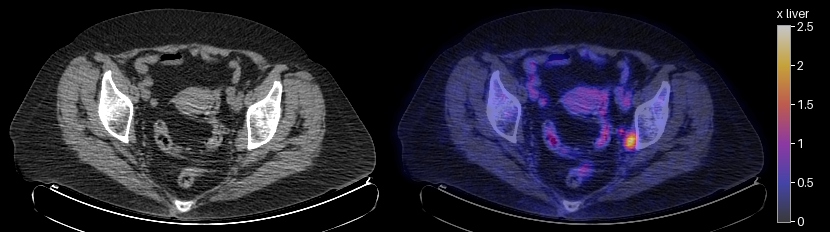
18F-FDG PET/CT, axial view; left: CT; right: fused PET/CT.
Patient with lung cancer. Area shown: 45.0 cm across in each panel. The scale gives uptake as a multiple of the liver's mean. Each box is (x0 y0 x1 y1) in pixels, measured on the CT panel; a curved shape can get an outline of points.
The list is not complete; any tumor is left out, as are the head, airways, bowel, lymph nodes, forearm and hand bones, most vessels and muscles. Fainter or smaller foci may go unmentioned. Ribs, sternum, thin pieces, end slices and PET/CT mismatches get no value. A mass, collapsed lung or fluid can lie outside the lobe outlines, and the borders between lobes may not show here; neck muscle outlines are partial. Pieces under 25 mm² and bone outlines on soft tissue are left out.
Pelvic level.
Outlined structures:
Left external iliac artery: (238 92 243 99)
Right external iliac artery: (138 83 143 89)
Left external iliac vein: (231 97 241 111)
Right external iliac vein: (141 89 149 100)
Left gluteus maximus: outline 316,140 319,141 318,153 308,166 245,196 227,200 217,198 218,190 224,185 254,172 284,153; mean uptake 0.2 times the liver's
Right gluteus maximus: outline 63,124 106,145 135,174 149,182 158,197 153,199 125,188 80,158 64,141 61,131; mean uptake 0.2 times the liver's
Left gluteus medius: (287 81 321 146); mean uptake 0.2 times the liver's
Right gluteus medius: (58 67 83 129); mean uptake 0.3 times the liver's
Left gluteus minimus: (271 82 296 144); mean uptake 0.2 times the liver's
Right gluteus minimus: (80 68 102 128); mean uptake 0.3 times the liver's
Left iliopsoas: outline 275,67 280,69 280,73 266,94 258,101 246,104 243,100 245,94 257,86; mean uptake 0.2 times the liver's
Right iliopsoas: outline 103,60 112,62 137,88 134,99 127,98 120,91; mean uptake 0.3 times the liver's
Left ilium and acetabulum: (247 81 281 148); mean uptake 0.4 times the liver's
Right ilium and acetabulum: (99 71 132 142); mean uptake 0.5 times the liver's
Coccyx or lowest sacrum: (175 201 192 211)
Further areas of uptake in the abdomen or pelvis: (240 137 244 144); peak uptake 2.4 times the liver's mean.